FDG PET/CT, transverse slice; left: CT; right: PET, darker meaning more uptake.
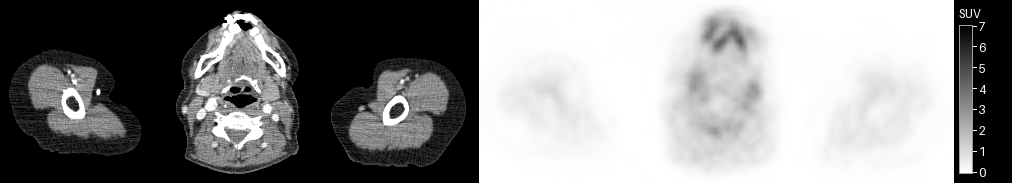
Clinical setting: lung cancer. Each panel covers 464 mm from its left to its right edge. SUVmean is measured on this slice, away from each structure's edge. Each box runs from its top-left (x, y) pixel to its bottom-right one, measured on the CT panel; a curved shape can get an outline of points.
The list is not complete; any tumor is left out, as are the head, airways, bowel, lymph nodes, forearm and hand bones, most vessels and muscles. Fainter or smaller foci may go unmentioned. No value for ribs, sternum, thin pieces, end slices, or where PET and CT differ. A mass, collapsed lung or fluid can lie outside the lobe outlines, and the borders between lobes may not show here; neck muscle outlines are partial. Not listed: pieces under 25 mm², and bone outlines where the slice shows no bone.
Level of the middle cervical spine.
[{"structure": "left humerus", "location": "(383, 95) to (408, 125)", "uptake": "mean SUV 0.4"}, {"structure": "right humerus", "location": "(61, 87) to (84, 118)", "uptake": "mean SUV 0.6"}, {"structure": "cervical vertebra", "location": "(213, 112) to (262, 148)", "uptake": "mean SUV 1.7"}]
A focus of increased uptake lies at the level of the middle of the neck, over 4 cm in front of the spine, near the midline, at (225, 20) to (266, 51); SUV up to 4.7 here.